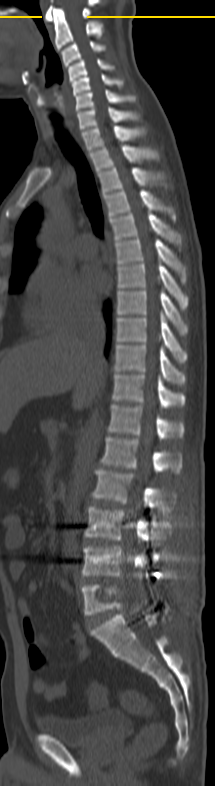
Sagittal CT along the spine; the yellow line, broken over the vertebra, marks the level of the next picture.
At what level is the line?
Level: C1.
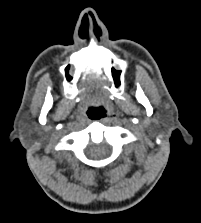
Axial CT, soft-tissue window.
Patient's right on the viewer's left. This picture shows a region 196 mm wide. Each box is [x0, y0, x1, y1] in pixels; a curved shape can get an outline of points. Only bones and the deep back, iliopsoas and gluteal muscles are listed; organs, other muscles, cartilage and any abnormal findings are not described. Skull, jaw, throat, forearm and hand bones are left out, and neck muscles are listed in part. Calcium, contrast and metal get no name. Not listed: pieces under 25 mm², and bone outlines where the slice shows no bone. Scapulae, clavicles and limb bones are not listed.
[{"structure": "C1 vertebra", "location": "outline 94,122 104,127 123,128 136,140 121,144 119,153 102,167 83,163 71,149 55,149 63,137 82,131"}, {"structure": "part of C2", "location": "[91, 131, 100, 143]"}]